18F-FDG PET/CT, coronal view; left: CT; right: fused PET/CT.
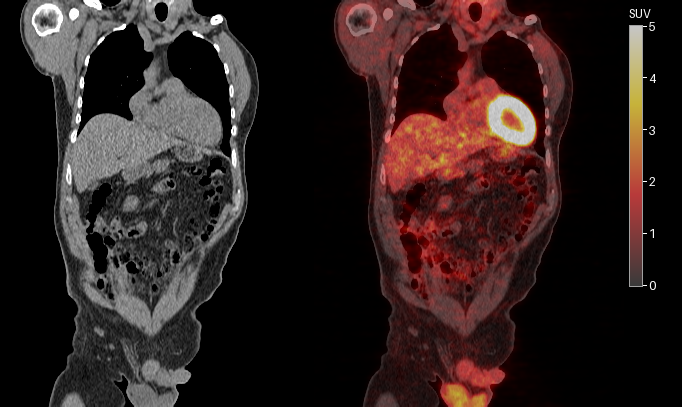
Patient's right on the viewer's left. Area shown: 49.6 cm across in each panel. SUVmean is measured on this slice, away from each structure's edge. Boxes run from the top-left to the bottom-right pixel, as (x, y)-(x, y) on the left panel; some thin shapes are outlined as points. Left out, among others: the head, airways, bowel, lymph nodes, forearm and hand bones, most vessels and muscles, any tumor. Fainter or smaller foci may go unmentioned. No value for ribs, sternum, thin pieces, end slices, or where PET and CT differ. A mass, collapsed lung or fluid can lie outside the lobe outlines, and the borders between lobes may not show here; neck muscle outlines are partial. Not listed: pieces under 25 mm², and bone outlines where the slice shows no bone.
The plane lies in the front part of the trunk.
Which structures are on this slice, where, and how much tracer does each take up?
[{"structure": "gallbladder", "location": "(87, 180)-(97, 188)"}, {"structure": "liver", "location": "(71, 114)-(182, 192)", "uptake": "mean SUV 2.0"}, {"structure": "middle lobe of the right lung", "location": "(80, 84)-(135, 128)", "uptake": "mean SUV 0.4"}, {"structure": "upper lobe of the left lung", "location": "(168, 32)-(230, 155)", "uptake": "mean SUV 0.3"}, {"structure": "upper lobe of the right lung", "location": "(84, 26)-(151, 89)", "uptake": "mean SUV 0.3"}, {"structure": "pancreas", "location": "(146, 159)-(169, 173)", "uptake": "mean SUV 1.1"}, {"structure": "stomach with its contents", "location": "(173, 143)-(202, 162) and (122, 161)-(149, 179)", "uptake": "mean SUV 1.9"}, {"structure": "left lobe of the thyroid", "location": "(164, 2)-(176, 29)", "uptake": "mean SUV 1.6"}, {"structure": "right lobe of the thyroid", "location": "(145, 0)-(155, 20)"}, {"structure": "heart muscle", "location": "outline (188, 96) (203, 98) (215, 109) (221, 126) (221, 134) (217, 142) (207, 145) (206, 143) (188, 140) (180, 134) (176, 127) (176, 105) (181, 99)", "uptake": "above the display maximum of SUV 5"}, {"structure": "right atrium", "location": "(128, 86)-(151, 123)", "uptake": "mean SUV 1.4"}, {"structure": "left ventricle", "location": "(185, 101)-(215, 140)", "uptake": "mean SUV 4.6"}, {"structure": "right ventricle", "location": "(146, 83)-(188, 136)", "uptake": "mean SUV 1.8"}, {"structure": "aorta", "location": "(143, 60)-(156, 83)"}, {"structure": "pulmonary artery", "location": "(164, 77)-(181, 83)"}, {"structure": "left clavicle", "location": "(211, 15)-(221, 23)", "uptake": "mean SUV 0.8"}, {"structure": "right clavicle", "location": "(84, 0)-(100, 8)", "uptake": "mean SUV 0.6"}, {"structure": "right humerus", "location": "(32, 2)-(62, 37)", "uptake": "mean SUV 0.6"}, {"structure": "right scapula", "location": "(69, 8)-(77, 20)"}, {"structure": "right ribs", "location": "(112, 24)-(125, 31) and (98, 38)-(103, 44) and (85, 56)-(88, 65) and (80, 79)-(83, 87) and (77, 98)-(81, 108) and (76, 114)-(80, 123) and (71, 131)-(76, 142) and (67, 165)-(70, 183)"}, {"structure": "left ribs", "location": "(192, 32)-(203, 38) and (213, 45)-(217, 50) and (223, 64)-(227, 74) and (229, 86)-(231, 97) and (231, 109)-(234, 117) and (231, 126)-(235, 134) and (232, 150)-(235, 166)"}]